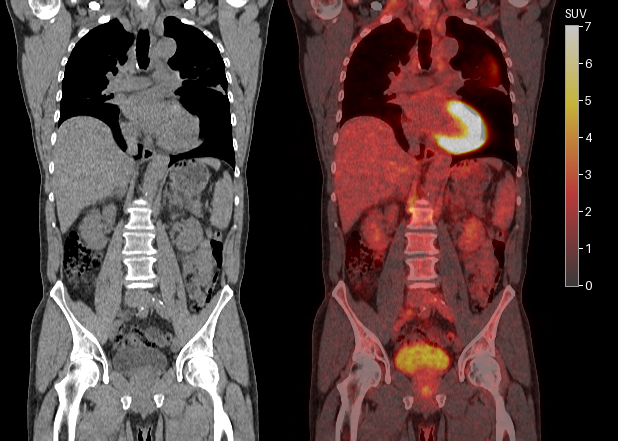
PET/CT with FDG, coronal reformat; CT on the left, PET fused with CT on the right.
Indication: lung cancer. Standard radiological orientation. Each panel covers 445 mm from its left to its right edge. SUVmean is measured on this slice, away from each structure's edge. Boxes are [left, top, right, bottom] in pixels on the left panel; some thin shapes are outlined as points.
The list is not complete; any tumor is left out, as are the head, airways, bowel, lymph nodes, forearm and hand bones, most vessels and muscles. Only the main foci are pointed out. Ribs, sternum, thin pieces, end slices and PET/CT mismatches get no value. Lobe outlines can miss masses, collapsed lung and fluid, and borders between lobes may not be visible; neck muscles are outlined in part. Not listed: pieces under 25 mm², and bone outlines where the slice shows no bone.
The plane lies in the middle of the trunk.
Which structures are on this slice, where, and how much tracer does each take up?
Left adrenal gland: [164, 190, 170, 205]. Right adrenal gland: [111, 191, 121, 198]. Urinary bladder, [112, 351, 166, 374], peak SUV 5.1 in this picture. The left kidney is at [176, 218, 201, 250], SUVmean about 2.5, above the liver. The right kidney is at [80, 210, 105, 249] and [103, 205, 114, 217], SUVmean about 2.3, above the liver. Liver [53, 116, 125, 232] and [201, 158, 218, 168]: SUVmean about 2.0. Left lower lobe, outline 213,120 217,120 231,128 233,168 228,160 215,153 188,155 180,159 171,159 172,156 175,158 180,154 186,154 199,148 205,142 202,131, SUVmean about 0.4, well below the liver. Right lower lobe, outline 77,105 95,107 105,111 118,109 116,125 118,126 118,136 121,137 121,142 124,144 123,149 115,142 112,129 93,115 71,115 58,125 61,111 and [138, 148, 140, 155], SUVmean about 0.8, below the liver. Right middle lobe [60, 90, 116, 112]: SUVmean about 0.6, well below the liver. Left upper lobe, outline 168,17 173,17 181,24 195,28 214,45 223,64 226,81 224,89 213,58 196,40 191,40 188,43 185,52 177,60 176,68 170,67 168,60 176,53 177,41 175,38 166,35 164,21 and [181, 90, 231, 130], SUVmean about 0.5, well below the liver. Right upper lobe [62, 21, 132, 95]: SUVmean about 0.5, well below the liver. Pancreas [187, 201, 201, 217]: SUVmean about 1.3, below the liver. Spleen [210, 171, 232, 228]: SUVmean about 1.9, similar to the liver. Stomach [169, 158, 209, 198]: SUVmean about 1.8, similar to the liver. The myocardium is at outline 169,103 177,103 190,113 198,116 201,126 201,142 194,149 169,151 161,147 159,143 161,139 164,143 172,144 173,146 186,146 194,140 195,136 194,124 191,118 184,113 169,110, over SUV 7, where the scale ends. The left atrium is at [124, 90, 165, 136], SUVmean about 2.0, similar to the liver. Right atrium at [122, 122, 136, 136]. Left ventricle [160, 111, 194, 145]: SUVmean about 5.0, well above the liver. The aorta is at [142, 154, 169, 200] and [155, 38, 175, 55], SUVmean about 1.7, similar to the liver. Left iliac artery [152, 297, 166, 316] and [171, 336, 176, 341]: SUVmean about 2.0, similar to the liver. The right iliac artery is at [136, 306, 147, 316] and [113, 319, 119, 326]. Left iliac vein [136, 291, 151, 305]: SUVmean about 2.1, similar to the liver. Left external iliac vein: [170, 340, 179, 352]. The right common iliac vein is at [124, 291, 136, 305], SUVmean about 1.7, similar to the liver. Right iliac vein: [109, 325, 114, 341]. The inferior vena cava is at [115, 131, 137, 196], SUVmean about 2.0, similar to the liver. Pulmonary artery [110, 77, 149, 91] and [152, 68, 169, 82]: SUVmean about 1.5, below the liver. Left gluteus medius, [225, 302, 243, 363], SUVmean about 0.6. Right gluteus medius [35, 300, 56, 378]: SUVmean about 0.6. Left gluteus minimus [214, 312, 231, 369]: SUVmean about 0.6. Right gluteus minimus [56, 310, 70, 367]: SUVmean about 0.6. The left iliopsoas is at outline 161,231 165,236 165,241 172,253 177,273 179,274 182,294 184,295 184,305 187,311 191,315 200,312 220,291 217,305 213,311 184,344 178,342 160,294 160,281 156,263 159,256 157,236, SUVmean about 0.7. Right iliopsoas, [66, 231, 121, 341], SUVmean about 0.7. Left ilium and acetabulum outline 225,285 228,285 232,294 222,306 214,323 212,356 196,357 189,363 187,361 180,370 182,378 178,380 176,374 177,357 181,349 196,335 214,311: SUVmean about 1.3. Left inferior pubic (ischiopubic) ramus [153, 392, 163, 406]: SUVmean about 1.2. Right ilium and acetabulum, outline 57,280 62,285 64,301 69,311 98,342 107,366 106,384 103,382 103,372 99,367 97,369 88,361 72,361 70,359 73,346 70,325 61,308 50,294, SUVmean about 1.3. The right inferior pubic (ischiopubic) ramus is at [122, 396, 130, 408]. Left clavicle at [185, 0, 194, 8]. Right clavicle: [89, 2, 98, 8]. Left femur [186, 357, 232, 440]: SUVmean about 0.7. Right femur, [53, 358, 98, 440], SUVmean about 0.7. The left humerus is at [226, 0, 246, 7], SUVmean about 0.7. The right humerus is at [29, 0, 59, 20], SUVmean about 0.6. Right scapula at [49, 17, 53, 22]. Vertebrae (parts of six levels) [137, 0, 147, 7] and [134, 199, 143, 202] and [126, 208, 152, 228] and [123, 233, 154, 252] and [124, 257, 154, 279] and [129, 283, 151, 286]: SUVmean about 2.2. Right ribs at [98, 17, 108, 23] and [78, 30, 88, 37] and [68, 43, 74, 52] and [61, 58, 66, 65] and [58, 71, 63, 82] and [56, 92, 61, 100] and [54, 111, 58, 121] and [52, 133, 55, 145] and [49, 161, 53, 172] and [49, 193, 53, 200]. The left ribs are at [181, 19, 193, 25] and [203, 32, 212, 38] and [216, 43, 223, 52] and [223, 58, 229, 67] and [225, 73, 231, 83] and [227, 92, 232, 102] and [230, 114, 235, 125] and [232, 139, 236, 151] and [234, 167, 238, 175] and [235, 197, 238, 204].
A focus of increased uptake lies in the lower neck, right of the midline, at [104, 0, 114, 10]; peak SUV 3.5 in this picture. A focus of increased uptake lies in the chest, left of the midline, next to the left upper lobe, at [210, 64, 213, 74]; peak SUV 3.2 in this picture. There is a focus of increased uptake in the chest, near the midline (peak SUV 2.9 in this picture), at [131, 60, 133, 63].